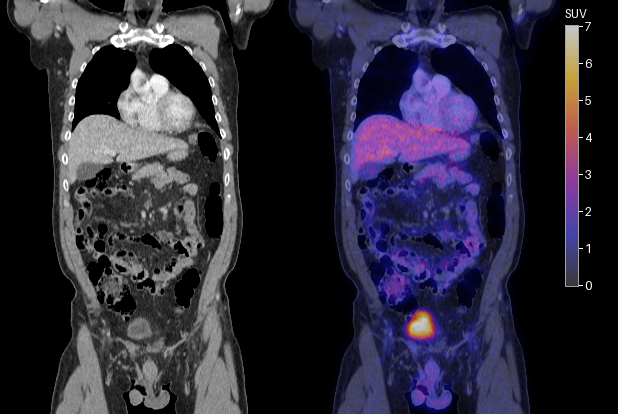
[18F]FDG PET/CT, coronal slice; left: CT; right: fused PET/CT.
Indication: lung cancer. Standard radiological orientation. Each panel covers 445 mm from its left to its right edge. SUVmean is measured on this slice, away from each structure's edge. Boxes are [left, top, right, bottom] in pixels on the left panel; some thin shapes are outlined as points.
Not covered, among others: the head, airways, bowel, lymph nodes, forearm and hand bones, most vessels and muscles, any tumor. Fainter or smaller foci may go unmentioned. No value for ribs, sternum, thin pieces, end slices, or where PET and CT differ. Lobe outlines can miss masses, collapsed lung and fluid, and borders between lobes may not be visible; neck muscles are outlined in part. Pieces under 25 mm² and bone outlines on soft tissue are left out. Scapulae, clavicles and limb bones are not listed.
The plane lies in the front part of the trunk.
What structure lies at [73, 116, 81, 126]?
Lower lobe of the right lung.
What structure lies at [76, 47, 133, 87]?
Upper lobe of the right lung, mean SUV 0.4, well below the liver.
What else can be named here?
Upper lobe of the left lung: [150, 45, 217, 128]; mean SUV 0.4, well below the liver
Pulmonary artery: [148, 73, 166, 85]; mean SUV 1.7, below the liver
Left iliopsoas muscle: [204, 313, 215, 340]
Middle lobe of the right lung: [75, 86, 121, 117]; mean SUV 0.4, well below the liver
Right ventricle: [129, 84, 168, 134]; mean SUV 2.1, below the liver
Portal or splenic vein: [108, 150, 114, 156]
Left pelvic bone: [216, 294, 218, 297]
Pancreas: [132, 163, 163, 179]; mean SUV 2.0, below the liver
Left ventricle: [166, 97, 189, 126]; mean SUV 1.8, below the liver
Stomach with its contents: [167, 148, 187, 160] and [124, 163, 138, 171]; mean SUV 1.6, below the liver
Aorta: [130, 67, 142, 91]
Gallbladder: [76, 163, 102, 181]; mean SUV 1.7, below the liver
Right ribs: [110, 36, 119, 46] and [92, 47, 98, 53] and [80, 64, 85, 70] and [72, 79, 76, 87] and [70, 97, 74, 104] and [68, 112, 74, 121] and [65, 131, 69, 139] and [62, 154, 66, 164] and [63, 180, 67, 188]
Left ribs: [160, 36, 173, 46] and [185, 47, 191, 53] and [199, 62, 205, 70] and [208, 77, 213, 85] and [211, 96, 216, 104] and [216, 112, 220, 121] and [219, 129, 224, 138] and [224, 148, 228, 158] and [225, 174, 229, 184]
Right atrium: [115, 86, 135, 123]; mean SUV 1.6, below the liver
Lower lobe of the left lung: [214, 127, 218, 134]
Heart muscle: [154, 92, 195, 132]; mean SUV 1.8, below the liver
Sternum: [120, 30, 162, 42]
Liver: [68, 114, 186, 183]; mean SUV 2.7
Further areas of uptake in the abdomen or pelvis: [125, 311, 150, 336]; peak above the display maximum of SUV 7.